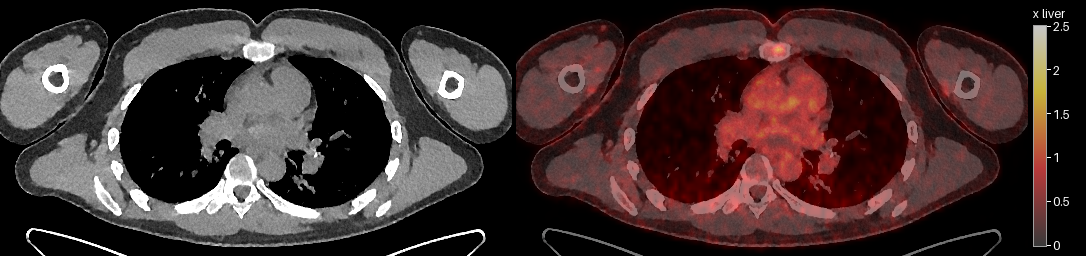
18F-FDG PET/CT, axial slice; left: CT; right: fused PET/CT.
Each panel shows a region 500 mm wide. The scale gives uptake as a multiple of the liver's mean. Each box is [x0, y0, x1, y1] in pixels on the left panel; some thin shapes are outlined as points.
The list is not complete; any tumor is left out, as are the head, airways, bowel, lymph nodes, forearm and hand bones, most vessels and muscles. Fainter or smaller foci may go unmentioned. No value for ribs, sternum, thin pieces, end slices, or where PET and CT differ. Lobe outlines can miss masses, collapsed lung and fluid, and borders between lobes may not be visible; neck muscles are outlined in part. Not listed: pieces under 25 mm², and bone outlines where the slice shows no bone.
Chest.
| Structure | Location | Uptake |
|---|---|---|
| left lower lobe | [270, 161, 375, 208] | mean uptake 0.4 times the liver's |
| right lower lobe | [120, 132, 237, 203] | mean uptake 0.3 times the liver's |
| right middle lobe | [121, 106, 200, 143] | - |
| left upper lobe | [290, 55, 392, 177] | mean uptake 0.2 times the liver's |
| right upper lobe | [127, 55, 251, 122] | mean uptake 0.2 times the liver's |
| left atrium | [252, 127, 274, 140] | - |
| aorta | [242, 83, 275, 115] and [259, 155, 286, 181] | mean uptake 0.9 times the liver's |
| junction of the right ventricular outflow tract and the main pulmonary artery | [272, 68, 308, 115] | mean uptake 0.9 times the liver's |
| pulmonary artery | [209, 127, 233, 140] | - |
| left deep back muscles | [246, 207, 291, 230] | mean uptake 0.3 times the liver's |
| right deep back muscles | [195, 208, 237, 230] | mean uptake 0.3 times the liver's |
| left humerus | [439, 70, 464, 99] | mean uptake 0.2 times the liver's |
| right humerus | [41, 63, 68, 92] | mean uptake 0.2 times the liver's |
| left scapula | [379, 206, 387, 214] | - |
| right scapula | outline 96,178 119,208 119,214 111,211 96,194 94,182 | - |
| sternum | [244, 41, 274, 60] | - |
| vertebrae (parts of two levels) | outline 238,155 244,156 243,165 254,182 255,191 271,204 274,211 265,212 255,201 244,203 250,194 250,187 246,185 236,185 231,190 237,199 234,205 227,203 214,214 206,211 209,202 224,192 224,170 230,159 and [235, 207, 248, 218] | - |
| right ribs | [121, 84, 139, 109] and [109, 128, 117, 150] and [112, 162, 122, 180] and outline 221,180 224,181 222,191 202,209 196,212 172,210 177,205 207,194 and [131, 190, 150, 210] | - |
| left ribs | [365, 74, 385, 100] and [392, 122, 400, 143] and [385, 159, 397, 180] and outline 258,180 283,200 323,214 321,217 303,217 276,207 258,189 and [349, 190, 374, 213] | - |